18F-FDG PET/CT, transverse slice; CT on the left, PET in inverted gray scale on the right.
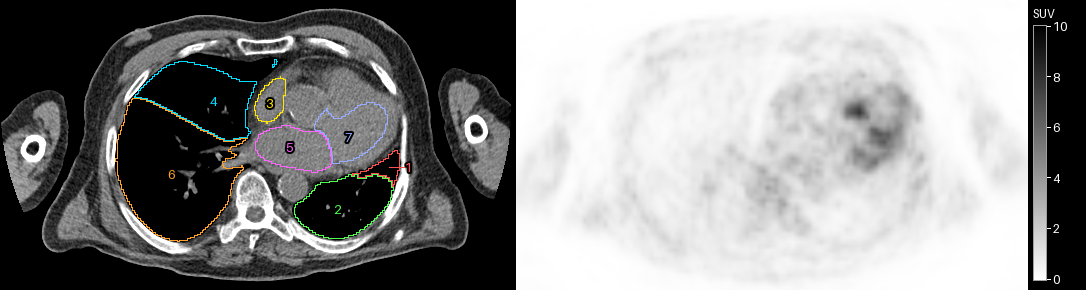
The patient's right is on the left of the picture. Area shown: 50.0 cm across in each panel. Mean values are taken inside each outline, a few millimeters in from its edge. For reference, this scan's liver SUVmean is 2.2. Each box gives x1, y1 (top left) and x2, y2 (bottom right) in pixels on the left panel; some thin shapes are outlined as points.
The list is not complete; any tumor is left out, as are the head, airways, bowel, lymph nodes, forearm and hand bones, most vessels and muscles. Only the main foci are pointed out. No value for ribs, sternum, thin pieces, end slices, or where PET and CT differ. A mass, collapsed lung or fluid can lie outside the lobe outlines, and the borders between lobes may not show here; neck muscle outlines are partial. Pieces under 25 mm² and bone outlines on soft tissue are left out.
Thoracic level.
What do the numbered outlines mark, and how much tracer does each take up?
1: left upper lobe
2: left lower lobe, SUVmean 0.8, well below the liver
3: right atrium, SUVmean 1.8, below the liver
4: right middle lobe, SUVmean 0.5, well below the liver
5: left atrium, SUVmean 1.7, below the liver
6: right lower lobe, SUVmean 0.8, well below the liver
7: left ventricle, SUVmean 3.7, above the liver
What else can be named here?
Right upper lobe: x1=183 y1=54 x2=273 y2=80
Myocardium: outline 354,93 379,93 390,99 396,108 396,132 384,152 367,166 351,172 335,172 332,164 353,161 367,153 383,137 388,124 385,108 374,101 357,104 340,117 329,112 326,107 329,102; SUVmean 4.2, above the liver
Right ventricle: x1=312 y1=67 x2=374 y2=101; SUVmean 1.8, below the liver
Aorta: x1=286 y1=88 x2=319 y2=126 and x1=277 y1=173 x2=308 y2=201; SUVmean 1.5, below the liver
Left deep back muscles: x1=258 y1=233 x2=303 y2=258; SUVmean 0.7
Right deep back muscles: x1=211 y1=233 x2=248 y2=258; SUVmean 0.8
Left humerus: x1=465 y1=115 x2=487 y2=143; SUVmean 1.0
Right humerus: x1=21 y1=135 x2=45 y2=162; SUVmean 1.0
Sternum: x1=238 y1=36 x2=289 y2=54
Vertebrae (parts of two levels): x1=220 y1=171 x2=291 y2=243 and x1=251 y1=233 x2=257 y2=247; SUVmean 2.4
Right ribs: x1=178 y1=50 x2=187 y2=57 and x1=124 y1=71 x2=146 y2=101 and x1=106 y1=128 x2=116 y2=172 and outline 121,205 158,238 190,249 167,252 149,243 129,223
Left ribs: x1=334 y1=44 x2=348 y2=55 and x1=372 y1=64 x2=394 y2=93 and outline 404,174 407,174 404,197 394,214 380,226 385,220 386,210 and outline 288,219 323,241 364,241 344,252 318,249 295,236